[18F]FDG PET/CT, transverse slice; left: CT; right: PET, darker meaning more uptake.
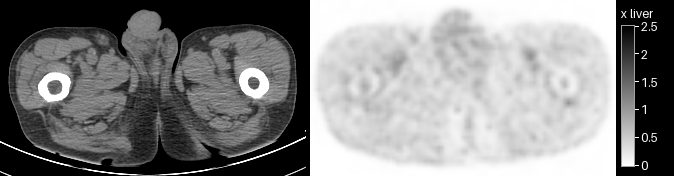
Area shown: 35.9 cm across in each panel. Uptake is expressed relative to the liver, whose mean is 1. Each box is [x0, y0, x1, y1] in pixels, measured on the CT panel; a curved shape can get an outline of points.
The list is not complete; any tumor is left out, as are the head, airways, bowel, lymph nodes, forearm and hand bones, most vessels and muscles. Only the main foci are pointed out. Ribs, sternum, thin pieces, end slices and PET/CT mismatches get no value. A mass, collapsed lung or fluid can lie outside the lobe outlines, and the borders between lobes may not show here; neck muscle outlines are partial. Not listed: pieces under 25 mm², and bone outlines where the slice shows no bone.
Level of the upper thighs, below the pelvic bones.
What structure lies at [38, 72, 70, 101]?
Right femur, mean uptake 0.5 times the liver's.
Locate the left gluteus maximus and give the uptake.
At [220, 113, 264, 142]; mean uptake 0.3 times the liver's.
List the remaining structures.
Right gluteus maximus: [50, 119, 124, 150]; mean uptake 0.5 times the liver's
Left femur: [239, 68, 268, 98]; mean uptake 0.3 times the liver's